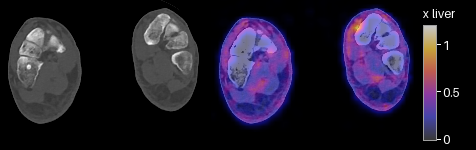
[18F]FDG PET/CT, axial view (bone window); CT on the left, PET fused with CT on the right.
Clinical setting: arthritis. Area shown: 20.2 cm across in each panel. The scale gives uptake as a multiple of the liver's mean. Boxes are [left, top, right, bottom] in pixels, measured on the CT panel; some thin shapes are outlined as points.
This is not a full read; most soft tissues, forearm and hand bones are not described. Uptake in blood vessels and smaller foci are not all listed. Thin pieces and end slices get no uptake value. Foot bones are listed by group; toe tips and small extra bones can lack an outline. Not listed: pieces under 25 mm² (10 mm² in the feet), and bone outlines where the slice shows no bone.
The slice passes through the ankles or feet.
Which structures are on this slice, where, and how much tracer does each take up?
Structures:
- Left metatarsals: [185, 72, 189, 77]
- Left tarsal bones: [144, 12, 192, 73]; about 0.2 x liver
- Right tarsal bones: [16, 26, 64, 84]; about 0.1 x liver